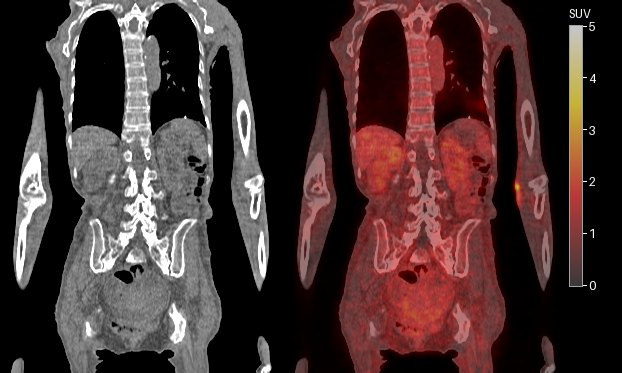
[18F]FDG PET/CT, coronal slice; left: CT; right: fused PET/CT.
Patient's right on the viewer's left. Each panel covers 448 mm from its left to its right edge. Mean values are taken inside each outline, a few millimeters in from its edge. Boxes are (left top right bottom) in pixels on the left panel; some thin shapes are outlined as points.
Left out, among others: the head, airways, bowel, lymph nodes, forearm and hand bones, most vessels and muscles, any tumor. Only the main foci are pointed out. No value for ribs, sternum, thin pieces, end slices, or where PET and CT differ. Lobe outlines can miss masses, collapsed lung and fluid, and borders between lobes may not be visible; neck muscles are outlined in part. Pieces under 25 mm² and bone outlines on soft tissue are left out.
The plane lies in the back part of the trunk.
Structures:
Left kidney: (158 142 183 183); SUVmean 1.7
Right kidney: (83 146 115 190); SUVmean 1.9
Liver: (73 126 116 170); SUVmean 1.8
Left lower lobe: (146 22 204 132); SUVmean 0.6
Right lower lobe: (72 36 122 136); SUVmean 0.4
Left upper lobe: (151 4 198 74); SUVmean 0.3
Right upper lobe: (76 11 118 51); SUVmean 0.3
Spleen: (174 118 206 156); SUVmean 1.3
Stomach: (160 118 190 145); SUVmean 1.1
Aorta: (144 36 160 93); SUVmean 1.4
Left deep back muscles: (138 0 152 6); SUVmean 0.9
Right deep back muscles: (106 197 126 231) and (116 0 132 10); SUVmean 0.9
Left gluteus maximus: (191 276 214 363); SUVmean 0.8
Right gluteus maximus: (57 259 82 357); SUVmean 0.8
Left gluteus medius: (185 231 200 293); SUVmean 0.8
Right gluteus medius: (78 227 91 288); SUVmean 0.8
Left ilium: (170 217 196 276); SUVmean 1.2
Left hip bone: (169 304 185 342); SUVmean 1.0
Right ilium: (89 219 104 273); SUVmean 1.2
Right ischium: (85 321 94 336)
Sacrum: (147 236 169 275) and (102 236 127 271) and (125 249 145 261); SUVmean 1.4
Left humerus: (237 99 249 155) and (245 174 261 188); SUVmean 0.7
Right humerus: (20 152 45 203); SUVmean 0.7
Left scapula: outline 191,0 196,0 198,5 200,7 203,7 205,11 205,21 207,25 211,26 212,28 211,33 204,33 204,13 199,8 196,2
Right scapula: outline 78,2 82,2 82,14 80,15 82,20 75,21 74,25 72,25 69,30 67,57 62,49 64,43 68,40 68,28 70,27 71,22 75,21 76,17 78,17 81,12 80,9 82,7 and (86 2 89 6)
Vertebrae (parts of 15 levels): (131 4 139 12) and (116 4 122 12) and (123 6 151 20) and (123 19 143 36) and (123 37 141 51) and (123 52 143 65) and (125 66 145 80) and (127 79 145 93) and (125 94 148 108) and (123 111 149 126) and (123 127 150 145) and (144 146 149 158) and (123 150 130 160) and (121 165 136 196) and (142 169 155 185) and (111 174 115 181) and (125 186 129 196) and (130 186 162 215) and (144 187 146 194) and (123 204 129 211) and outline 152,204 154,204 157,218 154,215 149,217 151,221 150,230 147,230 140,218 137,219 134,226 125,230 125,223 130,221 137,212 139,214 143,212 143,215 147,217 151,213 and (120 221 124 226) and (142 221 156 239) and (123 227 135 239); SUVmean 1.4
Right ribs: outline 102,4 110,4 111,6 110,8 103,8 102,10 95,10 89,16 86,16 83,20 81,20 81,17 90,7 101,6 and (117 19 122 25) and (73 37 77 50) and (71 60 74 70) and (71 77 74 87) and (70 94 73 104) and (68 112 71 121) and (66 137 70 147) and (73 169 75 177)
Left ribs: (152 4 157 10) and (190 15 199 33) and (144 21 147 27) and (199 43 203 55) and (199 60 203 74) and (198 77 201 89) and (200 96 204 108) and (205 116 208 128) and (208 144 211 155) and (207 176 208 181)